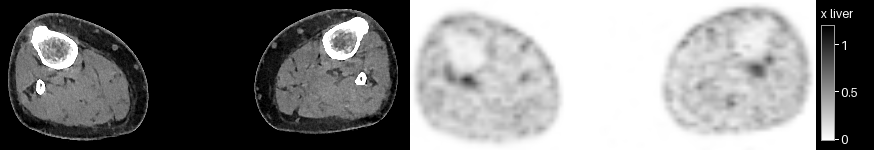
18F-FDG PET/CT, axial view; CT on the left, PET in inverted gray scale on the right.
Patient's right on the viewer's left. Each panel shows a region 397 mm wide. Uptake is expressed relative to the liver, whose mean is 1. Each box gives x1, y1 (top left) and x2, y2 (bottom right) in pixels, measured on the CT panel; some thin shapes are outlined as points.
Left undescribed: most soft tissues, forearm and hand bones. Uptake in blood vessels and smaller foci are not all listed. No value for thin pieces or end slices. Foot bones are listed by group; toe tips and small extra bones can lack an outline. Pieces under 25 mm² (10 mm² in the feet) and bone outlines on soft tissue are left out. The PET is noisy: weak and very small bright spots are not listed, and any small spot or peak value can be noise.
Lower legs.
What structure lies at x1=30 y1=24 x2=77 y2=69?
Right tibia, mean uptake 0.1 times the liver's.
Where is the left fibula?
At x1=356 y1=72 x2=366 y2=85.
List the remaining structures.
Right fibula: x1=37 y1=80 x2=45 y2=94
Left tibia: x1=322 y1=17 x2=369 y2=59; mean uptake 0.1 times the liver's